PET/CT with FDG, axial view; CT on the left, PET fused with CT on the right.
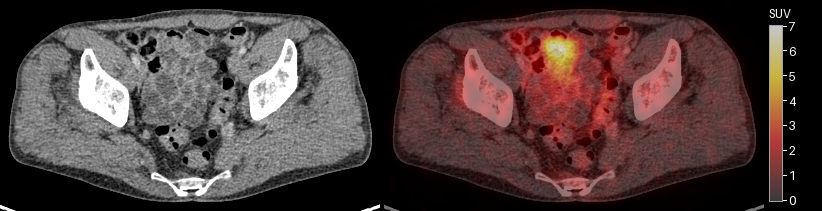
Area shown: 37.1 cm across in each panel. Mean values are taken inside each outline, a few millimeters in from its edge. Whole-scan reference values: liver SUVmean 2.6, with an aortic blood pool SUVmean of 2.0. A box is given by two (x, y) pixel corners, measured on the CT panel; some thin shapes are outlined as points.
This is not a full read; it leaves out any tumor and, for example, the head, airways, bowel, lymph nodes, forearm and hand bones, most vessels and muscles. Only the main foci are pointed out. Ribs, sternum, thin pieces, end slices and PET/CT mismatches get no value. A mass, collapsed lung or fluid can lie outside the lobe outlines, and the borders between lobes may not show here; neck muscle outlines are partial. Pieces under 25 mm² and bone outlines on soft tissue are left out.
The slice passes through the pelvis.
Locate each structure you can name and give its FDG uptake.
[{"structure": "left external iliac artery", "location": "(238, 45)-(247, 54)"}, {"structure": "right external iliac artery", "location": "(131, 53)-(139, 67)"}, {"structure": "left external iliac vein", "location": "(228, 53)-(241, 72)"}, {"structure": "right external iliac vein", "location": "(135, 65)-(145, 84)"}, {"structure": "left gluteus maximus", "location": "(232, 118)-(361, 188)", "uptake": "SUVmean about 0.6"}, {"structure": "right gluteus maximus", "location": "outline (21, 115) (49, 132) (90, 136) (131, 153) (153, 184) (151, 188) (138, 188) (107, 172) (49, 160) (26, 151) (17, 135)", "uptake": "SUVmean about 0.6"}, {"structure": "left gluteus medius", "location": "(280, 45)-(354, 126)", "uptake": "SUVmean about 0.7"}, {"structure": "right gluteus medius", "location": "(20, 58)-(70, 131)", "uptake": "SUVmean about 0.6"}, {"structure": "left gluteus minimus", "location": "outline (309, 42) (321, 47) (313, 89) (298, 106) (283, 112) (302, 83) (303, 48)", "uptake": "SUVmean about 0.7"}, {"structure": "right gluteus minimus", "location": "outline (58, 50) (67, 58) (65, 80) (68, 86) (79, 103) (94, 113) (97, 120) (68, 111) (55, 95) (51, 58)", "uptake": "SUVmean about 0.9"}, {"structure": "left iliopsoas", "location": "(238, 21)-(302, 78)", "uptake": "SUVmean about 0.8"}, {"structure": "right iliopsoas", "location": "(69, 32)-(133, 84)", "uptake": "SUVmean about 0.8"}, {"structure": "left ilium", "location": "(248, 39)-(296, 120)", "uptake": "SUVmean about 1.6"}, {"structure": "right ilium", "location": "(80, 48)-(128, 126)", "uptake": "SUVmean about 1.4"}, {"structure": "sacrum", "location": "outline (226, 170) (230, 175) (215, 178) (202, 194) (197, 194) (196, 188) (188, 188) (185, 195) (178, 195) (167, 181) (152, 178) (151, 175) (157, 173) (169, 181) (179, 178) (205, 181)", "uptake": "SUVmean about 1.3"}]
There is increased uptake at (160, 38)-(189, 68) (peak SUV 6.6 in this picture).